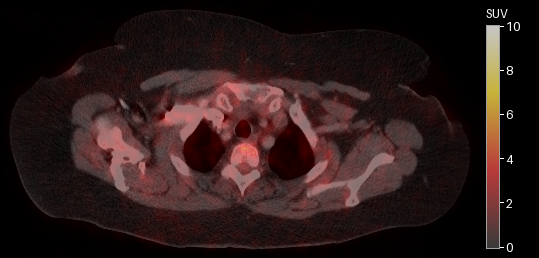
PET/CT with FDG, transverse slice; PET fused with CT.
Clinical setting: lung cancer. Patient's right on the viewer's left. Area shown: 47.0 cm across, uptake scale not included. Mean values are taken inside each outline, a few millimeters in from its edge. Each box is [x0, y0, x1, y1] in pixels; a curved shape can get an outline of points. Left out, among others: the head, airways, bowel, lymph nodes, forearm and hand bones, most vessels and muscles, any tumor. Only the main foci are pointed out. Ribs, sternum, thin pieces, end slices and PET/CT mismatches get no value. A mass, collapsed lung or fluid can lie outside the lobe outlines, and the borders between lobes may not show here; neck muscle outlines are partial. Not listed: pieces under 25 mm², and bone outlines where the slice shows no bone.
Level of the thoracic inlet.
The left upper lobe is at [270, 124, 312, 179], SUVmean about 0.8. Right upper lobe [185, 123, 222, 171]: SUVmean about 0.9. Left deep back muscles, [247, 181, 273, 203], SUVmean about 0.8. The right deep back muscles are at [207, 178, 238, 200], SUVmean about 0.9. Left clavicle: [269, 97, 281, 111]. The right clavicle is at [215, 93, 231, 112]. The right humerus is at [96, 118, 117, 136]. The left scapula is at outline 379,153 390,155 392,160 377,166 363,182 356,193 357,203 345,203 349,194 345,185 316,192 322,185 357,177, SUVmean about 0.9. Right scapula [97, 129, 144, 190]: SUVmean about 1.7. Sternum at [224, 83, 281, 101]. Vertebra [223, 143, 259, 193]: SUVmean about 2.9. Right ribs at [180, 101, 206, 140] and [171, 157, 189, 174]. Left ribs at outline 296,103 299,103 299,108 315,135 315,146 311,146 307,135 291,117 290,109 and [305, 161, 326, 182].